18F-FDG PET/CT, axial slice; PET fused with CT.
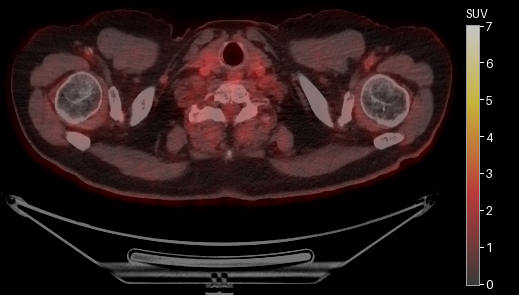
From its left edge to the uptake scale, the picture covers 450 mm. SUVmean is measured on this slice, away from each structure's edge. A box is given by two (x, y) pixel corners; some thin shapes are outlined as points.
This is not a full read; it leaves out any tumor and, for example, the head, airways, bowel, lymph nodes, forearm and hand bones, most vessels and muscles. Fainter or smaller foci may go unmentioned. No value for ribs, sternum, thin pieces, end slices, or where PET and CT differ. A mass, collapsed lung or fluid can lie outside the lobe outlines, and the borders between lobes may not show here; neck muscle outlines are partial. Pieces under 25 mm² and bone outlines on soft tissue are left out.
The slice passes through the lower neck.
Structures:
- Left thyroid lobe: (250, 55)-(259, 70)
- Right thyroid lobe: (206, 44)-(219, 72)
- Left deep back muscles (part): (236, 120)-(266, 152); SUVmean 1.1
- Right deep back muscles (part): (191, 122)-(222, 152); SUVmean 1.2
- Left clavicle: outline (301, 75) (325, 100) (334, 123) (332, 126) (326, 124) (314, 111) (300, 81); SUVmean 0.4
- Right clavicle: (129, 88)-(153, 124); SUVmean 0.6
- Left humerus: (360, 75)-(409, 126); SUVmean 0.3
- Right humerus: (55, 72)-(101, 124); SUVmean 0.3
- Left scapula: (337, 94)-(354, 127) and (374, 132)-(402, 148); SUVmean 0.6
- Right scapula: (108, 88)-(125, 123) and (66, 132)-(89, 149); SUVmean 0.7
- Vertebrae (parts of two levels): outline (222, 85) (241, 87) (250, 100) (265, 98) (268, 102) (257, 106) (253, 115) (235, 123) (247, 105) (244, 101) (222, 102) (211, 94) (205, 98) and (189, 107)-(218, 121) and (209, 111)-(225, 121); SUVmean 1.2